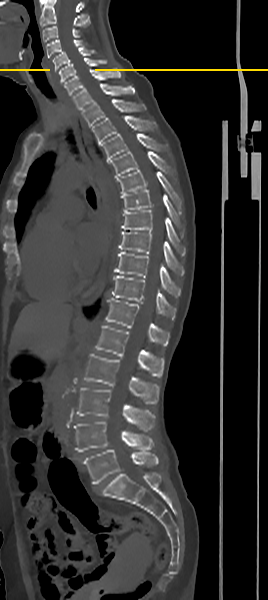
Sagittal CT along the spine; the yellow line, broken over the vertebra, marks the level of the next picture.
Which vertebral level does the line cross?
The slice is at C6.
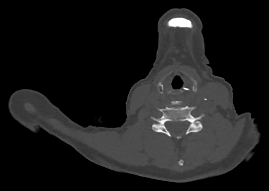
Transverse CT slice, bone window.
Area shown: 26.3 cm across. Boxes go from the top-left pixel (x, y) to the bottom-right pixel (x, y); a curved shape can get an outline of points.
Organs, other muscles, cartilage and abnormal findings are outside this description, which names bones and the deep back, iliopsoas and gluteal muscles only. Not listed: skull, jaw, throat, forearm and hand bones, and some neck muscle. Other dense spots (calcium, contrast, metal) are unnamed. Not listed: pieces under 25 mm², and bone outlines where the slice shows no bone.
C6 at (150, 106) to (204, 122) and (151, 128) to (169, 135) and (188, 128) to (201, 131). The part of C7 is at (188, 120) to (201, 128) and (174, 136) to (183, 142) and (178, 159) to (183, 165) and (153, 123) to (161, 127). The left paraspinal muscles (part) are at (186, 138) to (206, 160). Right paraspinal muscles (part): (147, 140) to (171, 160).